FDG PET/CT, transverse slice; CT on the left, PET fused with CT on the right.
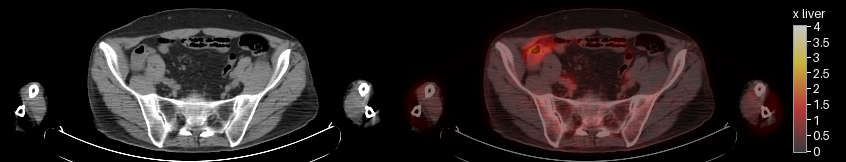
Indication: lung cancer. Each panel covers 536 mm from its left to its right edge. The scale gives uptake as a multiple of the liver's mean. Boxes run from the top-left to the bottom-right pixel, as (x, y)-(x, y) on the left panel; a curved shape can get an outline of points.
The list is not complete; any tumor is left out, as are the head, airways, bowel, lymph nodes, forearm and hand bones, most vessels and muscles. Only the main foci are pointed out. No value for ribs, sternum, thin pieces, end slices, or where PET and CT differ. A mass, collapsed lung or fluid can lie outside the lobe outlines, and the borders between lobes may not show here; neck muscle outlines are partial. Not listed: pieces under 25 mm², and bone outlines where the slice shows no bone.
Pelvic level.
Left iliac artery: (230, 72)-(233, 77). The right iliac artery is at (162, 78)-(167, 82). Left iliac vein: (230, 79)-(238, 88). Right iliac vein at (165, 80)-(173, 87). Left paraspinal muscles: (202, 137)-(224, 146). Right paraspinal muscles, (167, 134)-(192, 146), about 0.4 x liver. Left gluteus maximus (247, 113)-(280, 139): about 0.2 x liver. The right gluteus maximus is at (118, 121)-(146, 139). Left gluteus medius, outline (300, 62) (304, 66) (304, 75) (297, 95) (253, 124) (252, 119) (260, 104) (284, 82), about 0.2 x liver. Right gluteus medius, outline (94, 65) (139, 110) (143, 124) (136, 124) (108, 107) (93, 77), about 0.3 x liver. Left gluteus minimus: (286, 54)-(298, 72). Right gluteus minimus: outline (100, 55) (103, 56) (107, 67) (118, 84) (113, 83) (100, 68). Left iliopsoas muscle, (233, 45)-(286, 92), about 0.2 x liver. The right iliopsoas muscle is at (129, 56)-(164, 93) and (118, 56)-(127, 78), about 0.3 x liver. Left iliac bone, outline (286, 50) (289, 50) (289, 55) (285, 71) (259, 99) (241, 139) (231, 146) (225, 131) (235, 117) (237, 99) (241, 95) (256, 94) (265, 88) (277, 75) (280, 57), about 0.5 x liver. Right iliac bone, outline (102, 42) (114, 52) (117, 68) (124, 83) (143, 95) (154, 95) (156, 112) (167, 129) (160, 147) (153, 143) (149, 136) (138, 99) (122, 86) (110, 69) (105, 53) (99, 47), about 0.6 x liver. The sacrum is at (155, 96)-(236, 138), about 0.5 x liver.